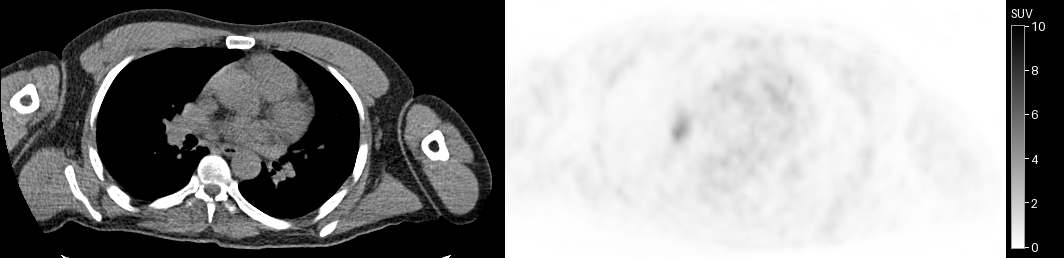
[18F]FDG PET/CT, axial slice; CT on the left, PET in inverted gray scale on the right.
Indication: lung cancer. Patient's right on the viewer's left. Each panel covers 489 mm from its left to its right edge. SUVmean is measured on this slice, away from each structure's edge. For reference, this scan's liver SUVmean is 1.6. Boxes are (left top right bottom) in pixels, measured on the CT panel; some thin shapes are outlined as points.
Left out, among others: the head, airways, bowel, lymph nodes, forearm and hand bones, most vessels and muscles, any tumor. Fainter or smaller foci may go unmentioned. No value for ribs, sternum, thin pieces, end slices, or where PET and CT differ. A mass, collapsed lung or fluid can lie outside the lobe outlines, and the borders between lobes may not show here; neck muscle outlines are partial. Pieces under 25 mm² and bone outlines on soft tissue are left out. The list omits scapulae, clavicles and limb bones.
The slice passes through the chest.
The left lower lobe is at (240 165 345 218), SUVmean 0.5, well below the liver. Right lower lobe, (98 134 208 199), SUVmean 0.6, well below the liver. Right middle lobe, (126 83 196 134), SUVmean 0.7, below the liver. Left upper lobe, (274 51 359 178), SUVmean 0.4, well below the liver. Right upper lobe outline 195,48 239,49 242,54 217,68 197,93 170,82 146,88 125,109 126,121 136,133 97,141 98,114 104,97 126,66 167,49: SUVmean 0.4, well below the liver. Myocardium (269 95 308 133): SUVmean 1.2, below the liver. Left atrium (223 120 267 139): SUVmean 1.2, below the liver. Right atrium: (208 72 220 87). The right ventricle is at (254 57 296 99), SUVmean 1.4, similar to the liver. Aorta, (215 69 257 111) and (232 152 260 179), SUVmean 1.4, similar to the liver. The pulmonary artery is at (177 125 193 134). Left deep back muscles (215 206 253 233): SUVmean 0.6. The right deep back muscles are at (169 203 207 227), SUVmean 0.5. Sternum: (226 36 254 48). The vertebrae (parts of two levels) are at (199 156 229 181) and (195 187 211 201) and (216 188 226 199) and (207 203 214 221). Right ribs: outline 127,58 128,61 114,75 113,81 106,89 91,125 92,109 104,80 112,69 and (91 149 102 179) and outline 193,177 197,180 197,188 181,201 163,207 154,204 157,200 182,190 and (109 186 136 210). The left ribs are at (331 68 364 119) and (354 146 365 181) and outline 233,182 239,194 250,205 272,219 287,223 287,227 266,224 242,209 229,194 228,189 and (315 192 344 219).
There is a focus of increased uptake in the chest, right of the midline, next to the right middle lobe and the right lower lobe (peak SUV 4.1 in this picture), at (168 118 180 140).